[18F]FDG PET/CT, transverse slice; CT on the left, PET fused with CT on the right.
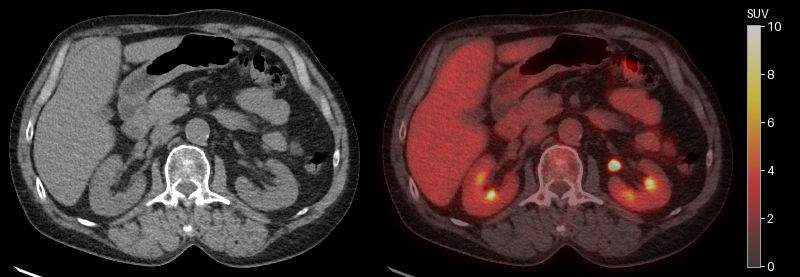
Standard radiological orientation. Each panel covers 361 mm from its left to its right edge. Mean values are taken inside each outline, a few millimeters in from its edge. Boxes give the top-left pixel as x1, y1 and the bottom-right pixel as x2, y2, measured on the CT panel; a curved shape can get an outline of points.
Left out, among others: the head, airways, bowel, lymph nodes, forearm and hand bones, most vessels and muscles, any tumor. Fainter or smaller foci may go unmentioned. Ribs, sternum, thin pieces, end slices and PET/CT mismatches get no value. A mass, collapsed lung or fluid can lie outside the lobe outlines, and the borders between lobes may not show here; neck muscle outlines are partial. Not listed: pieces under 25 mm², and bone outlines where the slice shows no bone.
Abdominal level.
Anatomy and uptake:
Gallbladder: x1=100 y1=107 x2=112 y2=119
Left kidney: x1=235 y1=159 x2=297 y2=210; SUVmean 3.3
Right kidney: x1=89 y1=156 x2=145 y2=215; SUVmean 3.5
Liver: x1=33 y1=36 x2=182 y2=206; SUVmean 2.9
Pancreas: x1=144 y1=87 x2=183 y2=124; SUVmean 1.8
Stomach: x1=121 y1=33 x2=240 y2=95; SUVmean 0.9
Aorta: x1=186 y1=117 x2=209 y2=142; SUVmean 1.9
Inferior vena cava: x1=150 y1=123 x2=171 y2=139; SUVmean 1.9
Left deep back muscles: x1=196 y1=205 x2=262 y2=253; SUVmean 0.6
Right deep back muscles: x1=112 y1=208 x2=183 y2=254; SUVmean 0.6
Left psoas: x1=213 y1=159 x2=225 y2=190
Right psoas: x1=152 y1=165 x2=162 y2=190
Vertebra: x1=147 y1=146 x2=228 y2=206; SUVmean 1.9
Right ribs: x1=26 y1=121 x2=32 y2=139 and x1=37 y1=179 x2=44 y2=197 and x1=78 y1=219 x2=93 y2=225
Left ribs: x1=334 y1=151 x2=338 y2=165 and x1=298 y1=209 x2=306 y2=214
Increased uptake in or close to the left kidney lies at x1=235 y1=159 x2=247 y2=171, x1=249 y1=190 x2=261 y2=201 and x1=271 y1=176 x2=284 y2=191; brightest of these: peak above SUV 10, the top of the scale. Increased uptake in or close to the right kidney lies at x1=102 y1=172 x2=111 y2=186 and x1=110 y1=188 x2=124 y2=202; highest among them: peak above SUV 10, the top of the scale.